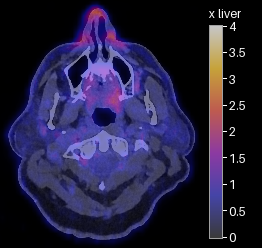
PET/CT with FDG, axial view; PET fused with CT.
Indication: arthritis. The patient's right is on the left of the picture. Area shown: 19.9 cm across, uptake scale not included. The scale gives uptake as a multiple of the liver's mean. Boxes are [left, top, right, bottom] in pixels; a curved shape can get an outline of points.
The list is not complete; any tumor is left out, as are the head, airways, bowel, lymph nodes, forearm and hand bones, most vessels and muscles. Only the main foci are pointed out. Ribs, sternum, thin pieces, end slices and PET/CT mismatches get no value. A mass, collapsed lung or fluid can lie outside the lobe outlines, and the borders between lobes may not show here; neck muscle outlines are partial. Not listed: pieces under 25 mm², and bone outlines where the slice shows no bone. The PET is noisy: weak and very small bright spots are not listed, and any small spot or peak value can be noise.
Level of the upper cervical spine.
Structures:
- Cervical vertebrae (parts of two levels): [80, 140, 94, 158] and [114, 140, 128, 155] and [98, 140, 110, 151] and [138, 141, 145, 145] and [60, 144, 74, 157] and [100, 178, 103, 191]
A focus of increased uptake lies at the level of the upper neck, over 4 cm in front of the spine, near the midline, at [86, 7, 105, 22]; peak uptake 2.4 times the liver's mean. Focal uptake at the level of the upper neck, over 4 cm in front of the spine, at [105, 30, 124, 46]: peak uptake 2.2 times the liver's mean. A focus of increased uptake lies at the level of the upper neck, over 4 cm in front of the spine, at [74, 32, 92, 45]; peak uptake 2.0 times the liver's mean. Focal uptake at the level of the upper neck, over 4 cm in front of the spine, at [106, 86, 122, 111]: peak uptake 2.0 times the liver's mean.